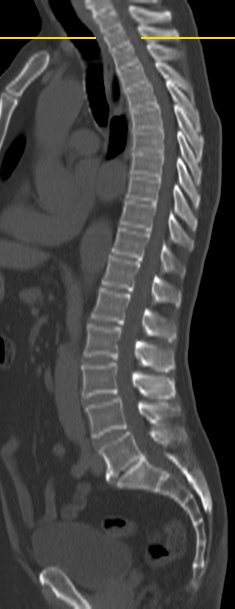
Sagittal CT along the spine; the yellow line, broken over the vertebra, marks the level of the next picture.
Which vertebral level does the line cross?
The line runs through the body of T2.
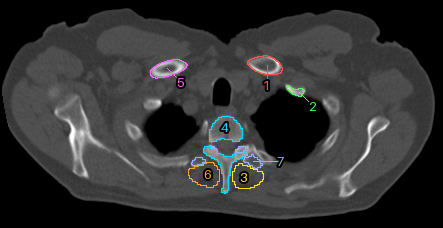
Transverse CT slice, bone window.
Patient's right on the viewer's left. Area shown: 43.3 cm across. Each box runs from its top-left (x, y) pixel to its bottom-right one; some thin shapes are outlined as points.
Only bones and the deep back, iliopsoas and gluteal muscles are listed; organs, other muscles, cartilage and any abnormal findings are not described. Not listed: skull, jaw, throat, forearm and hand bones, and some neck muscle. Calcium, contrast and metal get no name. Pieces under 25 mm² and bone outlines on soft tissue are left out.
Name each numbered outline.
1: left clavicle
2: left 1st rib
3: left deep back muscles
4: T2 vertebra
5: right clavicle
6: right deep back muscles
7: T3 vertebra
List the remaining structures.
Left 2nd rib: (324, 96) to (337, 116)
Left 3rd rib: (250, 146) to (273, 163) and (322, 130) to (338, 150)
Right 1st rib: (145, 99) to (160, 110)
Right 2nd rib: (126, 122) to (143, 139) and (202, 122) to (206, 133)
Right 3rd rib: (140, 153) to (187, 166)
Right humerus: (47, 84) to (64, 103)
Left scapula: outline (378, 115) (389, 123) (372, 139) (367, 156) (352, 172) (351, 180) (356, 188) (351, 194) (340, 196) (334, 180) (330, 185) (325, 180) (322, 188) (319, 183) (316, 188) (313, 186) (312, 192) (305, 188) (286, 191) (287, 187) (298, 182) (311, 186) (314, 179) (317, 181) (321, 174) (330, 171) (333, 164) (338, 170) (348, 169) (365, 149) (368, 122)
Right scapula: outline (67, 94) (78, 96) (93, 134) (135, 165) (149, 182) (148, 187) (143, 187) (130, 170) (104, 154) (102, 149) (92, 146) (83, 156) (88, 177) (73, 171) (68, 142) (70, 127) (54, 113) (55, 105)